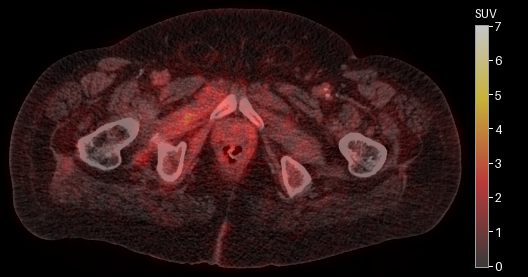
PET/CT with FDG, axial slice; fused image.
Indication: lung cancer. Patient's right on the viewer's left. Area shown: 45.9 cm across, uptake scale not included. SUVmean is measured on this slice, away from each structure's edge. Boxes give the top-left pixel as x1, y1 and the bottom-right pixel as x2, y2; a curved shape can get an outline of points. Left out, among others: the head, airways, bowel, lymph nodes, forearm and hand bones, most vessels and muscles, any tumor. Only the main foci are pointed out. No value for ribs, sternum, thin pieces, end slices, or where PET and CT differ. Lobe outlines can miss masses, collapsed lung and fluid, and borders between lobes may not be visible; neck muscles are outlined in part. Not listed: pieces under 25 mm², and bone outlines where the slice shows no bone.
Pelvic level.
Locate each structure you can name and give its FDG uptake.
On this slice:
Left gluteus maximus: x1=251 y1=179 x2=401 y2=230; SUVmean 0.5
Right gluteus maximus: x1=57 y1=167 x2=210 y2=224; SUVmean 0.5
Left iliopsoas: x1=342 y1=107 x2=361 y2=129; SUVmean 0.9
Right iliopsoas: x1=109 y1=82 x2=139 y2=110; SUVmean 0.8
Left ischium: x1=280 y1=156 x2=310 y2=196; SUVmean 1.3
Left pubic bone: x1=239 y1=96 x2=262 y2=130; SUVmean 1.8
Right ischium: x1=156 y1=139 x2=185 y2=181; SUVmean 1.4
Right pubic bone: x1=211 y1=94 x2=236 y2=121; SUVmean 2.2
Left femur: x1=338 y1=132 x2=386 y2=177; SUVmean 0.7
Right femur: x1=78 y1=115 x2=141 y2=169; SUVmean 0.6